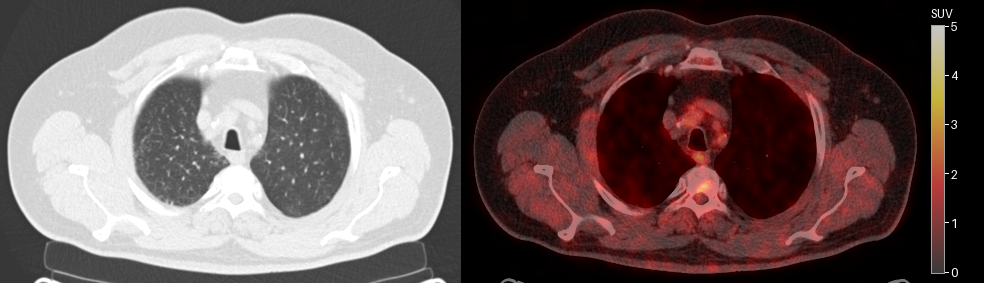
PET/CT with FDG, transverse slice (lung window); CT on the left, PET fused with CT on the right.
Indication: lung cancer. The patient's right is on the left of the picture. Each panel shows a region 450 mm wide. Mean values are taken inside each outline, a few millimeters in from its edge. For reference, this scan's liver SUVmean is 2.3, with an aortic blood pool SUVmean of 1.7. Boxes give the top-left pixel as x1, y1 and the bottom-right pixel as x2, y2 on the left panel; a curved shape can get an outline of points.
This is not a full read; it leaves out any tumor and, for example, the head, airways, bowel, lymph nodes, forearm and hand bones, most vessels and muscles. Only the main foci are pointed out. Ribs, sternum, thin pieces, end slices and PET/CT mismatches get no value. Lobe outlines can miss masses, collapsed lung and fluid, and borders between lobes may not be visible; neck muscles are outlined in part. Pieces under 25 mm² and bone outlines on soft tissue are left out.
Chest.
| Structure | Location | Uptake |
|---|---|---|
| upper lobe of the left lung | x1=250 y1=74 x2=350 y2=217 | mean SUV 0.5, well below the liver |
| upper lobe of the right lung | x1=133 y1=78 x2=228 y2=206 | mean SUV 0.6, well below the liver |
| left paraspinal muscles | x1=237 y1=211 x2=271 y2=238 | mean SUV 0.8 |
| right paraspinal muscles | x1=195 y1=208 x2=228 y2=235 | mean SUV 1.1 |
| left scapula | outline 387,167 399,170 382,183 378,200 353,224 351,232 357,237 349,239 332,236 322,243 328,233 344,230 376,199 381,174 | - |
| right scapula | outline 71,165 87,167 89,190 112,215 118,219 139,218 147,224 148,232 135,224 123,222 114,225 104,239 95,237 93,233 105,224 106,215 86,190 83,177 70,171 | - |
| sternum | x1=215 y1=48 x2=260 y2=70 | - |
| vertebra | x1=200 y1=168 x2=263 y2=215 | mean SUV 1.4 |
| right ribs | outline 178,57 180,57 179,64 182,67 155,84 135,109 135,104 144,88 163,71 176,64 and x1=203 y1=179 x2=219 y2=199 and outline 130,182 164,210 177,213 169,215 147,206 140,200 | - |
| left ribs | x1=292 y1=62 x2=316 y2=78 and x1=344 y1=94 x2=359 y2=166 and x1=254 y1=184 x2=261 y2=198 | - |